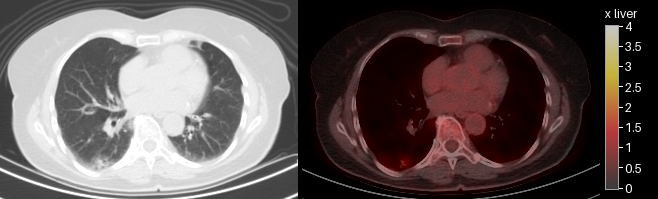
PET/CT with FDG, axial slice (lung window); CT on the left, PET fused with CT on the right.
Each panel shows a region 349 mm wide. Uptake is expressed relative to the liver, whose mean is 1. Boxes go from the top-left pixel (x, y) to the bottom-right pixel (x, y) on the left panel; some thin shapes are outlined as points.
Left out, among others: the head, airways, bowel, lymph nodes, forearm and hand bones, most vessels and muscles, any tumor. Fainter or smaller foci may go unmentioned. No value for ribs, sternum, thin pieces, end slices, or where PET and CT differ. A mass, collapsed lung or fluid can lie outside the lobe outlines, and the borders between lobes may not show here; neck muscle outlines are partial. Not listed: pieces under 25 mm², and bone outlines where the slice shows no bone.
The slice passes through the chest.
The left lower lobe is at (168, 104) to (240, 162), mean uptake 0.3 times the liver's. Right lower lobe (62, 109) to (133, 169): mean uptake 0.4 times the liver's. Right middle lobe (55, 43) to (138, 132): mean uptake 0.2 times the liver's. The left upper lobe is at (190, 41) to (243, 109), mean uptake 0.2 times the liver's. The right upper lobe is at (80, 37) to (120, 48). Myocardium: (172, 65) to (206, 101). Left atrium, (129, 90) to (184, 111), mean uptake 0.7 times the liver's. Right atrium (120, 60) to (141, 93): mean uptake 0.7 times the liver's. Left ventricle at (169, 77) to (177, 87). Right ventricle, (153, 45) to (191, 70), mean uptake 0.6 times the liver's. Aorta (163, 114) to (183, 135) and (143, 68) to (164, 86): mean uptake 0.7 times the liver's. The left deep back muscles are at (154, 160) to (186, 176), mean uptake 0.3 times the liver's. Right deep back muscles (121, 160) to (147, 178): mean uptake 0.3 times the liver's. Left scapula at (248, 117) to (260, 131). The right scapula is at (35, 123) to (54, 145). The sternum is at (136, 36) to (160, 45). Vertebrae (parts of two levels) (128, 116) to (174, 164) and (146, 157) to (154, 167): mean uptake 1.0 times the liver's. Right ribs: (57, 45) to (79, 73) and (50, 97) to (53, 111) and (52, 118) to (57, 132) and (58, 138) to (64, 152) and (112, 140) to (135, 168) and (74, 163) to (98, 176). Left ribs at (214, 42) to (230, 56) and (241, 76) to (247, 85) and (244, 94) to (248, 105) and (240, 113) to (245, 128) and (219, 141) to (236, 160) and (172, 153) to (199, 166).